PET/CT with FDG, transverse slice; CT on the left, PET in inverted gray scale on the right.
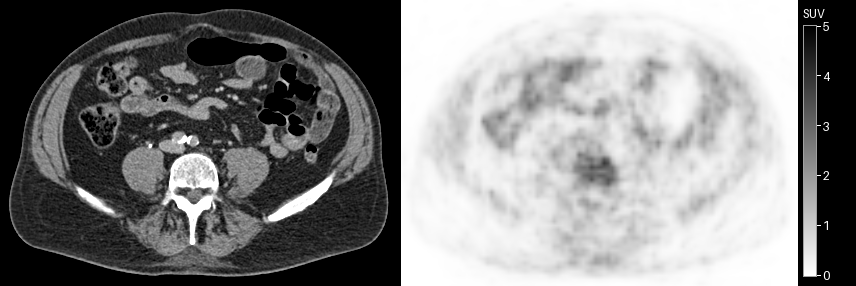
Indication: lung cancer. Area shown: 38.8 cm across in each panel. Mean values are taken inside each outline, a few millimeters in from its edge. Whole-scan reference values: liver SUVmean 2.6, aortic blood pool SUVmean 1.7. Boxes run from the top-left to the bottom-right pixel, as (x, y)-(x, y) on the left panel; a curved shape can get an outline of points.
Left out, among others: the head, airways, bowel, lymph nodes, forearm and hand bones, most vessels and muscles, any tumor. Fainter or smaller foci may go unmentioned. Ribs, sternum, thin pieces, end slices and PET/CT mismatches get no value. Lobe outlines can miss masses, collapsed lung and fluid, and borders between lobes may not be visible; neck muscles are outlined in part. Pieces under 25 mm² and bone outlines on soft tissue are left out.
Level of the iliac crests.
On this slice:
Left common iliac artery: (187, 136)-(199, 146)
Right common iliac artery: (172, 131)-(186, 143)
Right common iliac vein: (163, 142)-(171, 149)
Inferior vena cava: (167, 147)-(182, 150)
Left deep back muscles: (200, 211)-(256, 255); SUVmean about 0.8
Right deep back muscles: (131, 210)-(186, 254); SUVmean about 0.9
Left psoas: (224, 148)-(266, 194); SUVmean about 0.8
Right psoas: (126, 148)-(163, 192); SUVmean about 0.9
Left ilium: outline (333, 172) (332, 183) (317, 200) (286, 217) (265, 220); SUVmean about 1.2
Right ilium: outline (75, 186) (100, 199) (114, 212) (104, 212) (90, 205) (78, 194)
Vertebra: (170, 155)-(217, 188) and outline (169, 192) (192, 206) (209, 198) (209, 208) (202, 209) (195, 218) (192, 232) (194, 243) (190, 243) (187, 213) (178, 208) (174, 198) (162, 203); SUVmean about 2.6